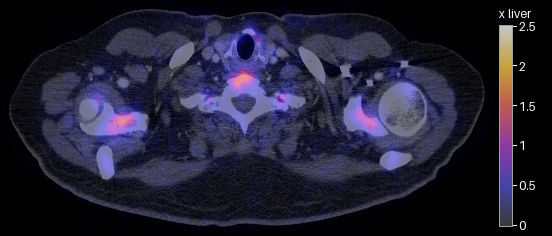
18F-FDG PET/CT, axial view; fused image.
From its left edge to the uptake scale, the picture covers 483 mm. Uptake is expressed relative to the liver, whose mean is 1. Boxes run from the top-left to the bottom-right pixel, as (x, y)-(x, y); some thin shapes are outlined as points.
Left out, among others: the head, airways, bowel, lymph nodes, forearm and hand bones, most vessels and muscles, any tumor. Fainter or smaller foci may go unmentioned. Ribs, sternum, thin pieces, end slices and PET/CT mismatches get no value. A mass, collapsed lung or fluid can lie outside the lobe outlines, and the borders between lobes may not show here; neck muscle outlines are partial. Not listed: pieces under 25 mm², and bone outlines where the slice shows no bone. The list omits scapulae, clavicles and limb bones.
Level of the thoracic inlet.
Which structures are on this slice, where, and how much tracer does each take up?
Left paraspinal muscles (251, 117)-(281, 150): about 0.2 x liver. Right paraspinal muscles (205, 115)-(237, 150): about 0.2 x liver. Vertebrae (parts of two levels), (228, 75)-(258, 93) and outline (225, 88) (237, 92) (230, 97) (230, 104) (239, 114) (247, 114) (255, 107) (256, 98) (250, 94) (258, 88) (263, 89) (264, 97) (275, 98) (287, 107) (286, 110) (275, 108) (258, 114) (249, 121) (244, 133) (238, 121) (226, 111) (202, 111) (199, 108) (208, 98) (221, 97), about 0.5 x liver. The right rib is at (181, 94)-(208, 107). The left rib is at (274, 93)-(304, 107).